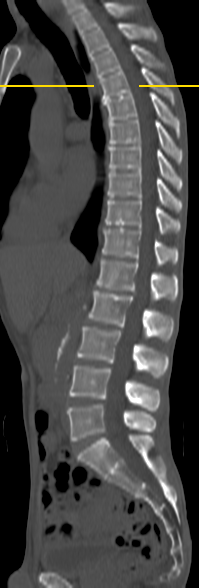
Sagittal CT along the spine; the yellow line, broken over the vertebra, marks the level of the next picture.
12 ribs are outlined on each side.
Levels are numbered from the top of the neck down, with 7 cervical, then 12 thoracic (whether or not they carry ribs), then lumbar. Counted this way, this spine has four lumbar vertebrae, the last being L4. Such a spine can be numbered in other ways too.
The line runs through the body of T5.
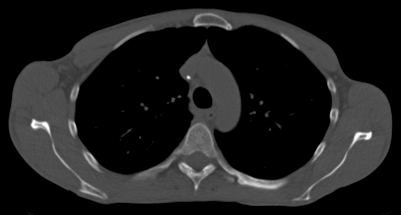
CT, axial slice, bone window.
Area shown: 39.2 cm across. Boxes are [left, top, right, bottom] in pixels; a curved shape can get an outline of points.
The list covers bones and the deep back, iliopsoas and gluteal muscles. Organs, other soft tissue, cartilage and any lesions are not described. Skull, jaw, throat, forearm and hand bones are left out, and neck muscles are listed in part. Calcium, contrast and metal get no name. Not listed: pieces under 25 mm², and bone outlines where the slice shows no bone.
Anatomy:
- T5 vertebra: [180, 122, 216, 157] and [179, 164, 215, 189]
- Part of T6: [180, 162, 192, 169] and [204, 164, 213, 169]
- Left 2nd rib: [280, 33, 298, 47]
- Left 3rd rib: [328, 79, 335, 92]
- Left 4th rib: [330, 108, 336, 124]
- Left 5th rib: [311, 142, 324, 161]
- Left 6th rib: outline 217,154 230,168 242,174 264,181 284,183 276,188 241,184 236,176 216,160
- Right 2nd rib: [113, 28, 146, 49]
- Right 3rd rib: [71, 85, 78, 101]
- Right 4th rib: [68, 121, 76, 137]
- Right 5th rib: [83, 152, 99, 171]
- Right 6th rib: [145, 149, 180, 173]
- Sternum: [193, 12, 230, 29]
- Left scapula: outline 358,131 370,131 372,134 368,140 359,140 351,147 342,164 313,186 308,199 295,199 341,161
- Right scapula: outline 32,119 48,123 57,153 82,179 102,191 105,197 80,190 78,178 57,157 49,135 42,129 31,127
- Left deep back muscles: [202, 176, 235, 195]
- Right deep back muscles: [157, 172, 192, 194]